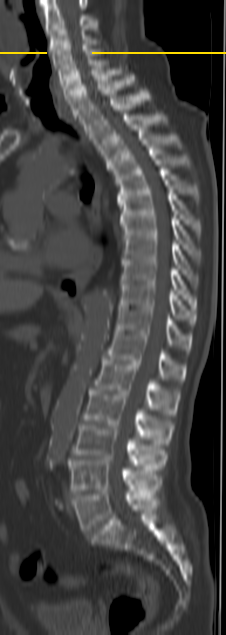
The yellow line on this side view shows where the following axial slice lies.
The line runs through the body of C4.
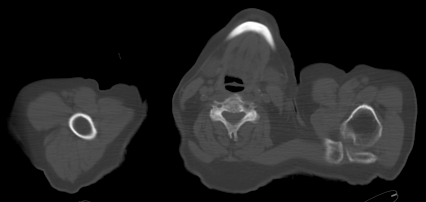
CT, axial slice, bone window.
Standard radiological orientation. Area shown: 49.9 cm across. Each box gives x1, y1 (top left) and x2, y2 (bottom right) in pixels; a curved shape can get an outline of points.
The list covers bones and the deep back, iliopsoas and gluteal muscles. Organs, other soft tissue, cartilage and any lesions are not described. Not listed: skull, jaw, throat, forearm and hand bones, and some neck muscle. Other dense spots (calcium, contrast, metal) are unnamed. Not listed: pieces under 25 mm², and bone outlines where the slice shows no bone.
Labeled structures:
- C4 vertebra: x1=210 y1=96 x2=258 y2=140
- Left clavicle: x1=326 y1=140 x2=343 y2=161
- Left humerus: x1=342 y1=104 x2=381 y2=148
- Right humerus: x1=68 y1=112 x2=96 y2=140
- Left scapula: x1=345 y1=145 x2=376 y2=162